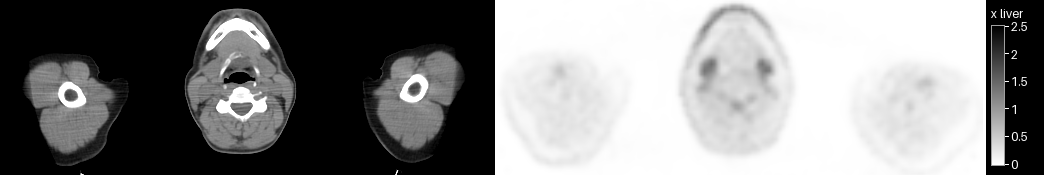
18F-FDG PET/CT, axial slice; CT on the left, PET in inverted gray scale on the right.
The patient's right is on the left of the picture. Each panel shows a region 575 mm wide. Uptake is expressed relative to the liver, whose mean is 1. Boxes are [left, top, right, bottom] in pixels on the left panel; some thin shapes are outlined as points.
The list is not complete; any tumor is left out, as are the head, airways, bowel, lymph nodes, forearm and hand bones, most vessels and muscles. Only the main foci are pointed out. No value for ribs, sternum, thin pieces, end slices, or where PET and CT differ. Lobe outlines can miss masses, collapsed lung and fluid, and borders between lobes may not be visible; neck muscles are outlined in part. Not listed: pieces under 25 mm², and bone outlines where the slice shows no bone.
Level of the middle cervical spine.
[{"structure": "left humerus", "location": "[400, 74, 427, 102]", "uptake": "mean uptake 0.3 times the liver's"}, {"structure": "right humerus", "location": "[59, 82, 85, 107]", "uptake": "mean uptake 0.3 times the liver's"}, {"structure": "cervical vertebrae (parts of two levels)", "location": "[234, 87, 247, 92] and outline 258,93 252,98 258,101 265,97 265,109 254,111 243,121 227,111 220,112 217,109 219,101 227,102 231,95 243,98"}]